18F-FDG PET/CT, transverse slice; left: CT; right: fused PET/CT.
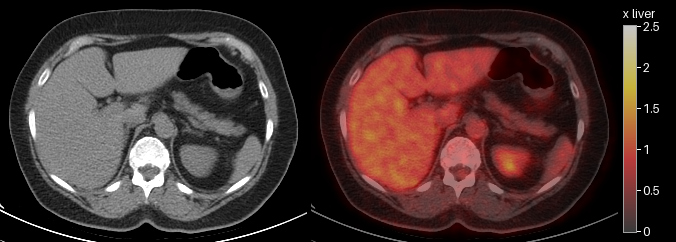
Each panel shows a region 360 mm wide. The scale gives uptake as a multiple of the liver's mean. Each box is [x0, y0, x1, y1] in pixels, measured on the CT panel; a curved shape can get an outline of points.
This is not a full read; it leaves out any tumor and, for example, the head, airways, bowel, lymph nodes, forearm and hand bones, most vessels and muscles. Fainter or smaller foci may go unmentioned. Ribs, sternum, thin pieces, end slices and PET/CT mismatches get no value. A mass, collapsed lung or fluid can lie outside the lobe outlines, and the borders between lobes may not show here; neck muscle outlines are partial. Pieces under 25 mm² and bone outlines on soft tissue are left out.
Abdomen.
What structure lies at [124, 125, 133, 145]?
Right adrenal.
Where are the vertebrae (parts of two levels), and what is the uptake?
At [129, 137, 169, 183] and [133, 179, 160, 196]; about 0.6 x liver.
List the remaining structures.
Left ribs: [261, 89, 267, 97] and [266, 120, 272, 140] and [227, 177, 249, 192] and [178, 184, 192, 193]
Stomach with its contents: [176, 46, 243, 97]; about 0.2 x liver
Left kidney: [180, 145, 215, 176]; about 1.1 x liver
Liver: [37, 47, 187, 188]; here 1.0 times the whole liver's mean
IVC: [123, 112, 145, 124]; about 0.8 x liver
Portal or splenic vein: [103, 102, 124, 111] and [189, 118, 200, 127]
Right ribs: [38, 70, 48, 85] and [29, 111, 34, 137] and [51, 175, 73, 191] and [106, 183, 118, 191]
Left adrenal: [183, 123, 197, 133]
Pancreas: outline 173,92 183,93 190,104 214,114 217,119 233,121 235,127 241,127 241,133 224,135 213,129 201,128 197,119 190,117 176,103; about 0.5 x liver
Right paraspinal muscles: [92, 185, 142, 215]; about 0.3 x liver
Spleen: [230, 136, 260, 182]; about 0.6 x liver
Left paraspinal muscles: [151, 185, 201, 217]; about 0.3 x liver
Aorta: [153, 114, 174, 137]; about 0.7 x liver